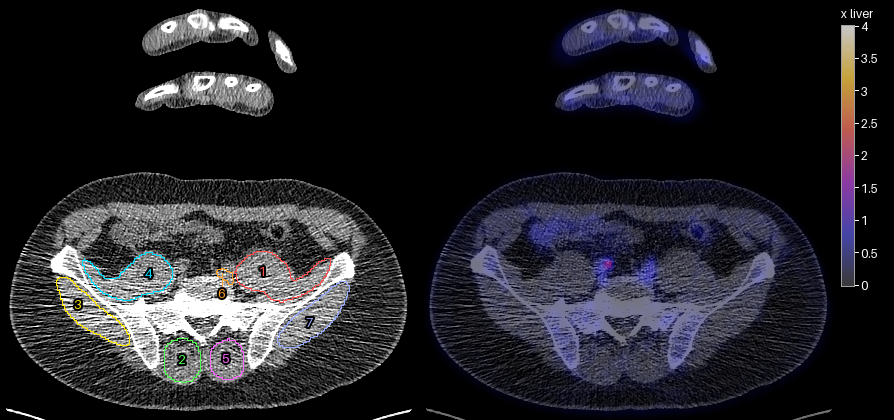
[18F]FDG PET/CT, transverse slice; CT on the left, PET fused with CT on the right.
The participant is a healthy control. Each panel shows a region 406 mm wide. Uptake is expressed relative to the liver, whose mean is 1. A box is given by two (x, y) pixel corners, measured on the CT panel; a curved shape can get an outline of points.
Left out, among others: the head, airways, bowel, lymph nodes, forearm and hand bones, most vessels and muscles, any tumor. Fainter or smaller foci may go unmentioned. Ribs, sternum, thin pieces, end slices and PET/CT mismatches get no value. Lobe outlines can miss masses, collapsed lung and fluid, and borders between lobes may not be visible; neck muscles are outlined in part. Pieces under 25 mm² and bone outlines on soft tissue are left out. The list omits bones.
Pelvic level.
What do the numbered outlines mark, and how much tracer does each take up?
1: left iliopsoas, mean uptake 0.1 times the liver's
2: right deep back muscles, mean uptake 0.2 times the liver's
3: right gluteus medius, mean uptake 0.1 times the liver's
4: right iliopsoas, mean uptake 0.1 times the liver's
5: left deep back muscles, mean uptake 0.1 times the liver's
6: left iliac vein
7: left gluteus medius, mean uptake 0.1 times the liver's
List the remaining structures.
Left iliac artery: (224, 261)-(235, 271)
Right iliac artery: (174, 258)-(187, 271)
Right iliac vein: (177, 271)-(184, 282)
Right gluteus maximus: (120, 355)-(132, 365)